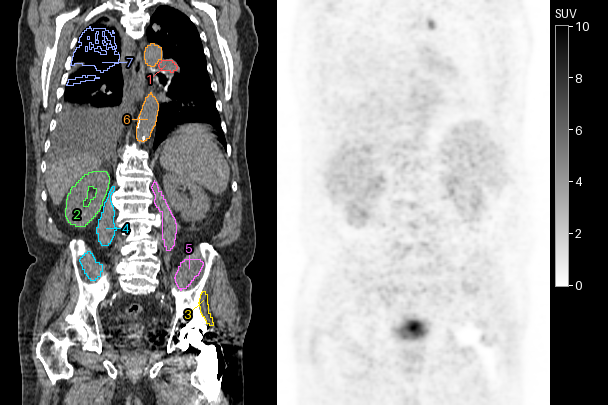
[18F]FDG PET/CT, coronal view; CT on the left, PET in inverted gray scale on the right.
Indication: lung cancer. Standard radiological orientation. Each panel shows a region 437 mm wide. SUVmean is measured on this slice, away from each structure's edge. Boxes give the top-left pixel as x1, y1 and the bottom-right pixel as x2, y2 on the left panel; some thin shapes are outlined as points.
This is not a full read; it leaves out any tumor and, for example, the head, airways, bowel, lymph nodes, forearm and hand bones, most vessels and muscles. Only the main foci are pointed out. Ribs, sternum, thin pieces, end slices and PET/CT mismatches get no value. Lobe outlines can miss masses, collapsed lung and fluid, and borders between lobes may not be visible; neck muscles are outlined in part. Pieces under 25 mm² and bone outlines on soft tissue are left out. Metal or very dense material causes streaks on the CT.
The plane lies in the back part of the trunk.
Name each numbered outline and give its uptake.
1: pulmonary artery, SUVmean 1.8, similar to the liver
2: right kidney, SUVmean 2.1, similar to the liver
3: left gluteus minimus, SUVmean 0.9
4: right iliopsoas, SUVmean 0.8
5: left iliopsoas, SUVmean 0.9
6: aorta, SUVmean 1.6, below the liver
7: right upper lobe, SUVmean 0.9, below the liver
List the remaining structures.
Left kidney: x1=162 y1=174 x2=208 y2=220; SUVmean 2.0, similar to the liver
Liver: x1=46 y1=131 x2=105 y2=203; SUVmean 1.9
Left lower lobe: x1=153 y1=84 x2=226 y2=149; SUVmean 0.5, well below the liver
Right lower lobe: outline 115,64 119,64 121,77 116,87 121,86 121,91 105,80 95,80 100,77 91,74 90,70 86,76 83,72 81,76 75,76 79,73 81,75 81,71 84,71 85,67 86,69 88,66 93,66 96,71 103,73
Right middle lobe: x1=65 y1=81 x2=121 y2=106 and x1=98 y1=94 x2=102 y2=95
Left upper lobe: x1=147 y1=6 x2=210 y2=91; SUVmean 0.4, well below the liver
Spleen: x1=159 y1=124 x2=228 y2=194; SUVmean 1.7, similar to the liver
Left gluteus medius: x1=209 y1=257 x2=234 y2=325; SUVmean 0.9
Right gluteus medius: x1=37 y1=249 x2=69 y2=335; SUVmean 0.7
Right gluteus minimus: outline 71,283 75,285 77,291 76,305 72,312 53,331 47,331 49,324 56,320 66,305 68,289; SUVmean 0.8
Left hip bone: outline 203,242 212,246 218,253 218,256 213,259 210,271 199,294 199,312 205,319 204,333 202,329 199,331 192,329 183,334 183,338 188,345 185,350 177,348 176,350 167,351 173,322 177,316 177,304 175,303 177,296 175,292 192,289 205,273 205,259 200,248 200,244; SUVmean 0.8
Left inferior pubic (ischiopubic) ramus and ischium: x1=149 y1=362 x2=161 y2=378; SUVmean 1.1
Right ilium and acetabulum: x1=65 y1=240 x2=103 y2=353; SUVmean 0.9
Right inferior pubic (ischiopubic) ramus and ischium: x1=103 y1=360 x2=115 y2=378; SUVmean 0.9
Sacrum: x1=120 y1=281 x2=154 y2=293 and x1=103 y1=277 x2=106 y2=291; SUVmean 1.6
Left femur: x1=186 y1=328 x2=219 y2=402; SUVmean 0.5
Right femur: x1=36 y1=322 x2=86 y2=383; SUVmean 0.6
Left scapula: outline 193,2 210,2 215,9 216,27 219,35 226,41 232,64 228,98 225,98 225,66 215,26 209,15 197,8; SUVmean 0.8
Right scapula: outline 74,9 77,9 78,12 73,18 69,18 64,22 59,32 55,55 48,77 46,104 44,106 42,66 46,47 52,47 54,44 57,13 69,13; SUVmean 0.7
Vertebrae (parts of 10 levels): x1=125 y1=0 x2=129 y2=3 and outline 145,0 155,0 155,3 144,7 143,16 129,16 128,18 125,18 125,13 119,8 111,8 107,5 107,2 127,4 127,12 135,13 139,8 137,2 141,4 and x1=126 y1=19 x2=144 y2=35 and x1=126 y1=146 x2=136 y2=153 and x1=138 y1=152 x2=145 y2=153 and x1=121 y1=154 x2=151 y2=173 and x1=114 y1=174 x2=151 y2=196 and x1=112 y1=197 x2=153 y2=220 and x1=120 y1=219 x2=153 y2=239 and x1=122 y1=240 x2=155 y2=260 and x1=117 y1=261 x2=158 y2=282; SUVmean 1.3
Right ribs: outline 103,4 106,4 106,8 104,8 101,12 97,12 96,14 94,14 86,20 87,15 93,9 95,9 98,6 102,6 and x1=70 y1=39 x2=75 y2=48 and x1=65 y1=58 x2=69 y2=68 and x1=61 y1=73 x2=67 y2=83 and x1=56 y1=88 x2=62 y2=98 and x1=56 y1=105 x2=60 y2=111 and x1=49 y1=120 x2=55 y2=130 and x1=45 y1=141 x2=48 y2=151 and x1=42 y1=161 x2=44 y2=171 and x1=42 y1=191 x2=45 y2=200
Left ribs: x1=157 y1=0 x2=168 y2=3 and x1=146 y1=13 x2=149 y2=20 and x1=191 y1=17 x2=197 y2=23 and x1=200 y1=32 x2=205 y2=40 and x1=204 y1=49 x2=208 y2=55 and x1=206 y1=64 x2=212 y2=74 and x1=211 y1=82 x2=216 y2=91 and x1=216 y1=101 x2=221 y2=111 and x1=222 y1=122 x2=226 y2=132 and x1=227 y1=144 x2=230 y2=156 and x1=232 y1=182 x2=236 y2=190
Focal uptake in the left lung field, in or next to the left upper lobe, at x1=151 y1=21 x2=157 y2=29: peak SUV 4.7 in this picture.
There is also increased uptake at x1=120 y1=319 x2=149 y2=338 (peak above SUV 10, the top of the scale).